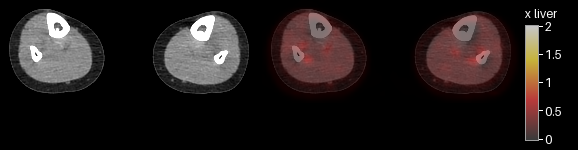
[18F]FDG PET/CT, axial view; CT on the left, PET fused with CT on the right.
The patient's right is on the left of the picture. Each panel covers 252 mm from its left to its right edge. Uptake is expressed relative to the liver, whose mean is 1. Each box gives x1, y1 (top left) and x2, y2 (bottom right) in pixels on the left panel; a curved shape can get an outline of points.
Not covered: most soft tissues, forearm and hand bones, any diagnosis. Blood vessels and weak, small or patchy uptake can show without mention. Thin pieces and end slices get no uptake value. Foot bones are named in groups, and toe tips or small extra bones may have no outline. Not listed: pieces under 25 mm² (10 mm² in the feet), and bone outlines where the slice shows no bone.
Lower legs.
[{"structure": "left fibula", "location": "x1=214 y1=50 x2=227 y2=64"}, {"structure": "right fibula", "location": "x1=30 y1=45 x2=41 y2=61"}, {"structure": "left tibia", "location": "x1=190 y1=15 x2=214 y2=41", "uptake": "mean uptake 0.1 times the liver's"}, {"structure": "right tibia", "location": "x1=46 y1=13 x2=69 y2=38", "uptake": "mean uptake 0.1 times the liver's"}]